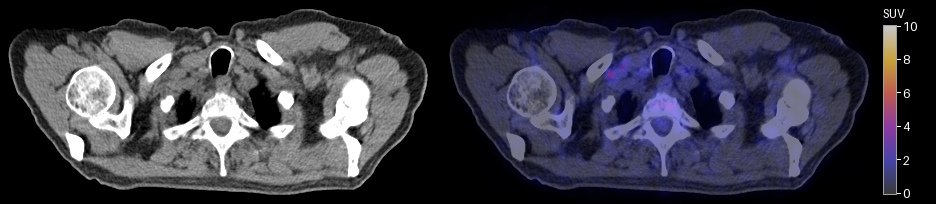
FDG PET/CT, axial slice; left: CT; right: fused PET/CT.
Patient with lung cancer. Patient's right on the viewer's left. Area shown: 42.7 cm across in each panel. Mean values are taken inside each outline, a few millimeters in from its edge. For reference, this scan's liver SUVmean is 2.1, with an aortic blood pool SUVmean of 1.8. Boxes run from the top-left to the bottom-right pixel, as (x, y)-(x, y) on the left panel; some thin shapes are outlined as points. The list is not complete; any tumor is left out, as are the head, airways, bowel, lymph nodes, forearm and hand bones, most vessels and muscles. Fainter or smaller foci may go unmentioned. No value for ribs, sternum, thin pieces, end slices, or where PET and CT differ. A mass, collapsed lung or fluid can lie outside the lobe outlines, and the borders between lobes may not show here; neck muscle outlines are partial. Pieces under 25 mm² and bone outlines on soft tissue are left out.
The slice passes through the thoracic inlet.
Left upper lobe: (254, 94)-(277, 125). Right upper lobe: (182, 108)-(187, 117). Left thyroid lobe: (220, 43)-(241, 56). Right thyroid lobe: (202, 43)-(219, 64). Left deep back muscles, (228, 141)-(257, 171), SUVmean about 0.8. The right deep back muscles are at (183, 140)-(217, 168), SUVmean about 0.7. Left clavicle (257, 42)-(284, 66): SUVmean about 0.6. Right clavicle (145, 55)-(169, 84): SUVmean about 0.5. Left humerus, (337, 77)-(370, 110), SUVmean about 0.4. The right humerus is at (66, 66)-(115, 119), SUVmean about 0.5. The left scapula is at outline (337, 103) (354, 111) (366, 109) (367, 112) (362, 122) (347, 129) (361, 146) (355, 175) (348, 173) (349, 156) (344, 140) (340, 136) (328, 137) (319, 131) (319, 125) (335, 113), SUVmean about 0.8. The right scapula is at (88, 97)-(132, 137) and (65, 132)-(83, 159), SUVmean about 0.7. Vertebrae (parts of two levels), (203, 94)-(238, 116) and outline (206, 122) (212, 133) (221, 139) (230, 132) (233, 122) (249, 133) (245, 138) (235, 139) (226, 148) (223, 154) (225, 175) (221, 175) (221, 159) (213, 143) (206, 138) (189, 138), SUVmean about 2.1. The right ribs are at (161, 97)-(174, 111) and outline (200, 115) (200, 122) (181, 136) (173, 139) (166, 136) (165, 131) (168, 129) (181, 126). The left ribs are at (278, 92)-(291, 108) and (240, 111)-(258, 127) and (269, 126)-(291, 137).
Focal uptake in the lower neck, right of the midline, next to the right clavicle, at (166, 70)-(171, 77): peak SUV 3.5 in this picture.